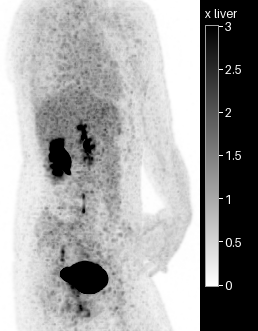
MIP of an FDG PET scan, seen from 60° right of the front (right anterior oblique), from the shoulders to the upper thighs; darker means more uptake.
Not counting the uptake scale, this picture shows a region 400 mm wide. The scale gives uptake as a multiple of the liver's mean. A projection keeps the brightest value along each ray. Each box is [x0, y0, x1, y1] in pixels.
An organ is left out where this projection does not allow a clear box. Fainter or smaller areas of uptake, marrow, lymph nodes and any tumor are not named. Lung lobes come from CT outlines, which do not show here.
From top to bottom:
Left kidney: [70, 115, 109, 176]; peak above 3 times the liver's mean, the top of the scale
Right kidney: [42, 133, 79, 194]; peak above 3 times the liver's mean, the top of the scale
Urinary bladder: [63, 260, 109, 295]; peak above 3 times the liver's mean, the top of the scale
Further increased uptake at [75, 301, 91, 317] and [59, 248, 65, 261] (highest among them: peak above 3 times the liver's mean, the top of the scale) lies outside the named organs, though on this projection it may overlap them. There is also increased uptake at [59, 266, 71, 281] on this projection (peak above 3 times the liver's mean, the top of the scale).